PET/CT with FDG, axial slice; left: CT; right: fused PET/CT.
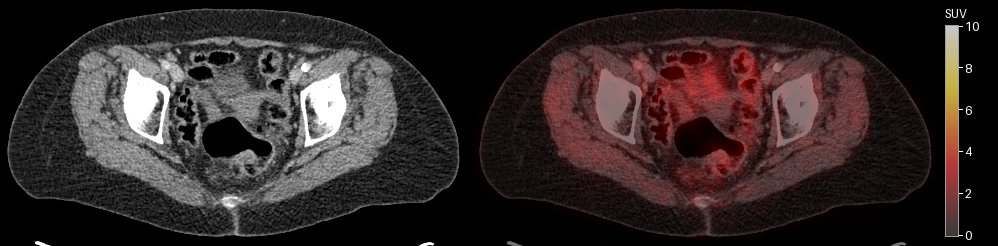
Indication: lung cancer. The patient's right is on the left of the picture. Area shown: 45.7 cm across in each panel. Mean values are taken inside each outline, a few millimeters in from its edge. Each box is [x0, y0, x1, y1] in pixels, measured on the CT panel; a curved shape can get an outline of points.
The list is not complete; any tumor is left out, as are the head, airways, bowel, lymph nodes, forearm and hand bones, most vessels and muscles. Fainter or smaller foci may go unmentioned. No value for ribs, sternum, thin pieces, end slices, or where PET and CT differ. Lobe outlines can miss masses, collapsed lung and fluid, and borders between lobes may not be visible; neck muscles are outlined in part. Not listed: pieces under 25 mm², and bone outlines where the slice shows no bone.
Pelvis.
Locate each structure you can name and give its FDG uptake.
Anatomy and uptake:
Urinary bladder: [214, 72, 246, 95]; peak SUV 3.8 in this picture
Left external iliac or femoral artery: [302, 62, 312, 71]
Right external iliac or femoral artery: [160, 60, 170, 68]
Left external iliac or femoral vein: [290, 66, 302, 82]
Right external iliac or femoral vein: [170, 65, 182, 81]
Left gluteus maximus: outline 365,139 379,140 375,156 367,164 348,168 306,192 281,201 267,201 263,196 265,189 276,180 315,162 328,152; SUVmean 0.8
Right gluteus maximus: outline 83,129 106,139 138,146 195,183 201,191 202,201 188,204 171,198 142,179 97,161 86,150; SUVmean 1.2
Left gluteus medius: [348, 72, 393, 141]; SUVmean 1.2
Right gluteus medius: [73, 72, 118, 138]; SUVmean 1.6
Left gluteus minimus: [340, 72, 363, 133]; SUVmean 0.9
Right gluteus minimus: outline 108,66 112,68 113,87 130,128 126,128 117,119 106,99 102,76; SUVmean 0.9
Left iliopsoas: [307, 52, 352, 81]; SUVmean 1.0
Right iliopsoas: [119, 49, 166, 81]; SUVmean 1.0
Left ilium and acetabulum: [300, 74, 346, 145]; SUVmean 0.8
Right ilium and acetabulum: [123, 69, 169, 142]; SUVmean 0.8
Coccyx or lowest sacrum: [222, 196, 239, 207]